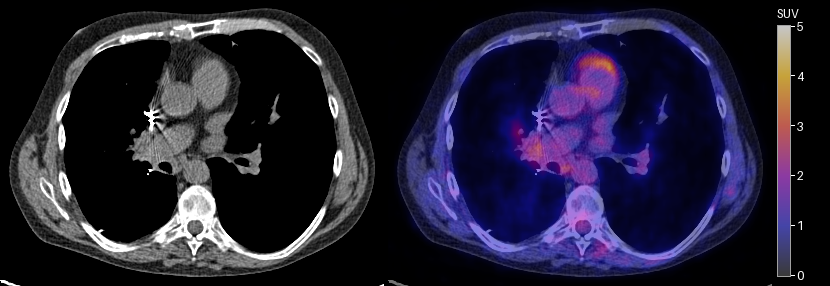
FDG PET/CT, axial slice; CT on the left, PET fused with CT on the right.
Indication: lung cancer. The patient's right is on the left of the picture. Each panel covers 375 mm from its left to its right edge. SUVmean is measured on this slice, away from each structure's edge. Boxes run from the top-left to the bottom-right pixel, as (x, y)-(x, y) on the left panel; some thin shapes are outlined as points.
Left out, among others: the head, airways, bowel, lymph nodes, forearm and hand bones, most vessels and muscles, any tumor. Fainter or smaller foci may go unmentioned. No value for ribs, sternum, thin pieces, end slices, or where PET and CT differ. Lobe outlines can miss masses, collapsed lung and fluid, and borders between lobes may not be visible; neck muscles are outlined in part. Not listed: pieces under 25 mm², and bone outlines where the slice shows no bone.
The slice passes through the chest.
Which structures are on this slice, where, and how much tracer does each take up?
[{"structure": "lower lobe of the left lung", "location": "(208, 139)-(335, 251)", "uptake": "mean SUV 0.4"}, {"structure": "lower lobe of the right lung", "location": "(111, 173)-(176, 241)", "uptake": "mean SUV 0.7"}, {"structure": "upper lobe of the left lung", "location": "(202, 30)-(333, 152)", "uptake": "mean SUV 0.3"}, {"structure": "upper lobe of the right lung", "location": "(63, 41)-(168, 240)", "uptake": "mean SUV 0.4"}, {"structure": "aorta", "location": "(162, 84)-(196, 115) and (183, 159)-(210, 183)", "uptake": "mean SUV 1.7"}, {"structure": "pulmonary trunk", "location": "(191, 58)-(228, 107)", "uptake": "mean SUV 2.0"}, {"structure": "pulmonary artery", "location": "(149, 125)-(190, 160) and (253, 153)-(261, 167)", "uptake": "mean SUV 1.7"}, {"structure": "left paraspinal muscles", "location": "(199, 244)-(241, 264)", "uptake": "mean SUV 1.5"}, {"structure": "right paraspinal muscles", "location": "(143, 241)-(188, 260)", "uptake": "mean SUV 1.0"}, {"structure": "right scapula", "location": "(40, 180)-(67, 218)"}, {"structure": "sternum", "location": "(185, 20)-(219, 36)"}, {"structure": "vertebrae (parts of two levels)", "location": "outline (191, 187) (204, 188) (212, 196) (215, 209) (210, 229) (224, 242) (225, 249) (212, 238) (197, 237) (203, 231) (198, 218) (185, 224) (190, 237) (179, 235) (162, 243) (166, 235) (182, 224) (180, 198) and (188, 239)-(201, 254)"}, {"structure": "right ribs", "location": "(92, 36)-(127, 54) and (57, 95)-(68, 121) and (59, 127)-(64, 149) and (60, 173)-(70, 200) and (151, 215)-(178, 241) and outline (83, 224) (114, 244) (138, 247) (128, 251) (106, 249) (94, 240)"}, {"structure": "left ribs", "location": "(303, 47)-(321, 64) and (328, 96)-(336, 118) and (333, 151)-(341, 177) and outline (322, 208) (324, 212) (315, 229) (293, 251) (278, 258) (242, 254) (229, 247) (212, 226) (215, 218) (235, 244) (256, 255) (268, 255) (289, 247)"}]